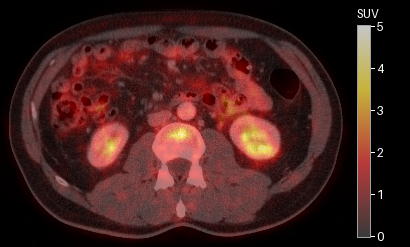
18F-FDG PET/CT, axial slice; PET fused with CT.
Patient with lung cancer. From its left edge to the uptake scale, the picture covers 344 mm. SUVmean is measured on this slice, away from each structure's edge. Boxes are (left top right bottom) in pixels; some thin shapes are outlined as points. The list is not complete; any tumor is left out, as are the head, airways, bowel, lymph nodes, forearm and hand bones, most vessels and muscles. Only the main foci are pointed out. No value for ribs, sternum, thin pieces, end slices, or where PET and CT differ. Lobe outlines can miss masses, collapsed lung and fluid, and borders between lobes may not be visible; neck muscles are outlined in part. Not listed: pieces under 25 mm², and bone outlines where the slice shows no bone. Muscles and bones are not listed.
The slice passes through the abdomen.
| Structure | Location | Uptake |
|---|---|---|
| left kidney | (230 116 279 158) | SUVmean about 2.6 |
| right kidney | (88 122 127 166) | SUVmean about 2.1 |
| aorta | (177 102 195 120) | SUVmean about 1.9 |
| inferior vena cava | (148 110 170 126) | SUVmean about 1.3 |